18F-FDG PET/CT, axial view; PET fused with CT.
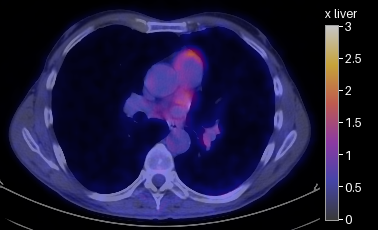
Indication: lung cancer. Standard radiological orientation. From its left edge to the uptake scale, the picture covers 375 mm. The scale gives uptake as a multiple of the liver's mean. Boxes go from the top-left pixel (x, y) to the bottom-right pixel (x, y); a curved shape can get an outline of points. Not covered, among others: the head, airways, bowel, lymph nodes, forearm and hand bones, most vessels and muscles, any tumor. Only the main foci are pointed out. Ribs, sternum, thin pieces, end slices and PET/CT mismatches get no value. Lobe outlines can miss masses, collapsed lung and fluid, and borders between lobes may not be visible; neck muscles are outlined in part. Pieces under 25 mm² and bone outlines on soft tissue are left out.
The slice passes through the chest.
The left lower lobe is at (175, 129) to (267, 195), mean uptake 0.3 times the liver's. Right lower lobe, (57, 115) to (167, 192), mean uptake 0.2 times the liver's. Right middle lobe: (76, 93) to (102, 119) and (118, 99) to (122, 105). The left upper lobe is at (181, 28) to (274, 137), mean uptake 0.2 times the liver's. The right upper lobe is at (52, 25) to (181, 134), mean uptake 0.2 times the liver's. Aorta (145, 64) to (176, 95) and (166, 129) to (190, 154): mean uptake 0.7 times the liver's. Pulmonary artery, (175, 54) to (202, 88) and (130, 101) to (155, 113) and (206, 127) to (218, 141), mean uptake 0.8 times the liver's. Left deep back muscles, (162, 194) to (194, 210), mean uptake 0.5 times the liver's. The right deep back muscles are at (126, 192) to (153, 209), mean uptake 0.5 times the liver's. The left scapula is at outline (292, 131) (295, 131) (296, 133) (294, 141) (286, 151) (276, 159) (279, 150). The right scapula is at outline (23, 129) (29, 133) (42, 155) (56, 165) (57, 169) (50, 166) (37, 152) (30, 148) (23, 136). Sternum: (147, 22) to (184, 32). Vertebrae (parts of two levels): (144, 145) to (185, 198) and (152, 192) to (162, 204). Right ribs at (63, 34) to (84, 54) and (47, 71) to (55, 89) and (44, 108) to (52, 127) and (54, 145) to (66, 170) and outline (141, 171) (144, 179) (128, 196) (115, 200) (90, 197) (92, 193) (112, 194) (125, 189) (139, 176). Left ribs: (245, 39) to (266, 58) and (274, 78) to (281, 95) and (274, 112) to (281, 128) and (261, 144) to (273, 164) and outline (175, 173) (186, 187) (210, 197) (228, 194) (243, 185) (247, 187) (231, 200) (205, 202) (194, 199) (176, 185) (173, 181).